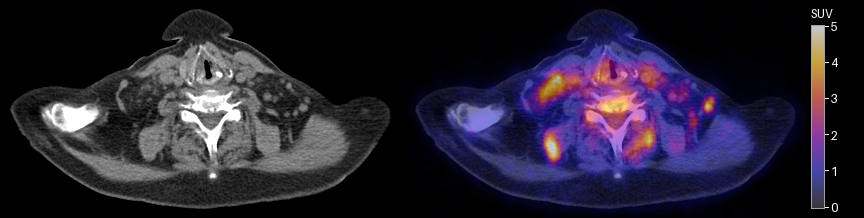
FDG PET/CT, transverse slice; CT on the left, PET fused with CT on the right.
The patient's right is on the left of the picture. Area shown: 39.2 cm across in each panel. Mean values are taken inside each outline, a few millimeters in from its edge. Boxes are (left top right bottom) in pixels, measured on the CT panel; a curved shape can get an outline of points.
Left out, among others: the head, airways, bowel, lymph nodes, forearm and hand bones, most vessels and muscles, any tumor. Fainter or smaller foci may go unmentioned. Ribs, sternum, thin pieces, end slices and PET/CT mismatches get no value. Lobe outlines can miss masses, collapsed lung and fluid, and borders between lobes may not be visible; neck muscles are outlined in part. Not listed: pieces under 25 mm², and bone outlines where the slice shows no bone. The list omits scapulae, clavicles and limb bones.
Lower neck.
[{"structure": "left deep back muscles (part)", "location": "(221 129 248 163)", "uptake": "SUVmean 2.4 outside the focus"}, {"structure": "right deep back muscles (part)", "location": "(172 133 202 166)", "uptake": "SUVmean 1.3"}, {"structure": "vertebrae (parts of two levels)", "location": "(181 92 239 111) and outline 234,109 239,114 223,122 216,138 216,151 212,154 205,141 208,135 201,130 197,133 200,128 195,122 181,118 182,111 190,112 205,128 213,129", "uptake": "SUVmean 3.7"}]
A focus of increased uptake lies in the lower neck, far right of the midline, at (140 137 152 158); peak above SUV 5, the top of the scale. There is a focus of increased uptake in the lower neck, far right of the midline (peak SUV 4.9 in this picture), at (135 75 158 97). A focus of increased uptake lies in the left deep back muscles, at (239 131 246 144); peak SUV 4.8 in this picture.